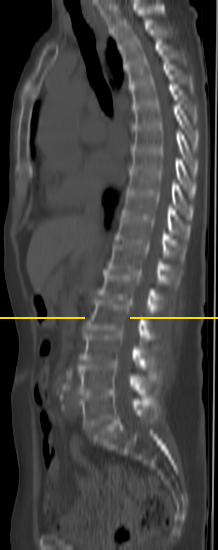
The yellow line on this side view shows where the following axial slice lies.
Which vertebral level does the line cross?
The line runs through the body of L2.
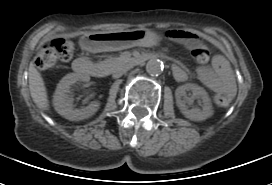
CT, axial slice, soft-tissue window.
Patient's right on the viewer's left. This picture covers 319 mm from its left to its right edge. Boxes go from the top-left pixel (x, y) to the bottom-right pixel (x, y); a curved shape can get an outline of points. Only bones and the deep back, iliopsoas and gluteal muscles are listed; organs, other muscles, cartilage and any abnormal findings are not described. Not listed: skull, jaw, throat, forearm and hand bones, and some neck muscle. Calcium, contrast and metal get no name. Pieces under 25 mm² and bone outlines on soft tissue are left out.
| Structure | Location |
|---|---|
| part of L1 | (125, 120) to (132, 126) and (131, 137) to (135, 145) and (143, 123) to (148, 128) |
| L2 vertebra | (108, 77) to (165, 128) |
| left 11th rib | (226, 107) to (232, 115) |
| right 11th rib | (44, 115) to (52, 124) |
| left deep back muscles | (140, 126) to (195, 155) |
| right deep back muscles | (74, 124) to (128, 149) |
| left psoas | (163, 89) to (172, 116) |
| right psoas | (106, 85) to (116, 110) |